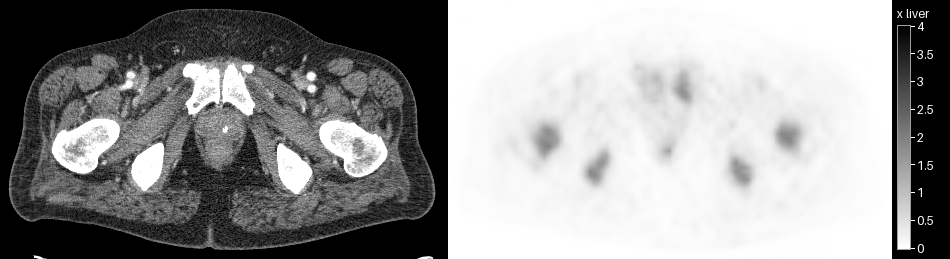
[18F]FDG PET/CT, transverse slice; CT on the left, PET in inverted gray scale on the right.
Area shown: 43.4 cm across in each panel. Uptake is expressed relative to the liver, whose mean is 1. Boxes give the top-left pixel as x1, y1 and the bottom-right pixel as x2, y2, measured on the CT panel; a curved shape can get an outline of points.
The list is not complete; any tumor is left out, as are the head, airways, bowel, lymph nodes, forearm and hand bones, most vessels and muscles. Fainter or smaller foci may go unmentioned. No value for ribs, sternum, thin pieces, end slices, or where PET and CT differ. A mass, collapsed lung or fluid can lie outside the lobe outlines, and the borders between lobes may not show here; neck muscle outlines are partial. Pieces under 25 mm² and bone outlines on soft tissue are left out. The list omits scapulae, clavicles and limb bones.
The slice passes through the pelvis.
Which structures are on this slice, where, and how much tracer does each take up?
Outlined structures:
Left gluteus maximus: x1=235 y1=174 x2=402 y2=229; mean uptake 0.1 times the liver's
Right gluteus maximus: x1=39 y1=170 x2=197 y2=222; mean uptake 0.1 times the liver's
Left iliopsoas: x1=324 y1=86 x2=349 y2=113; mean uptake 0.3 times the liver's
Right iliopsoas: x1=95 y1=88 x2=120 y2=110; mean uptake 0.3 times the liver's
Left hip bone: x1=222 y1=63 x2=254 y2=115 and x1=276 y1=143 x2=311 y2=193; mean uptake 1.2 times the liver's
Right hip bone: x1=182 y1=63 x2=218 y2=113 and x1=132 y1=143 x2=163 y2=190; mean uptake 1.0 times the liver's